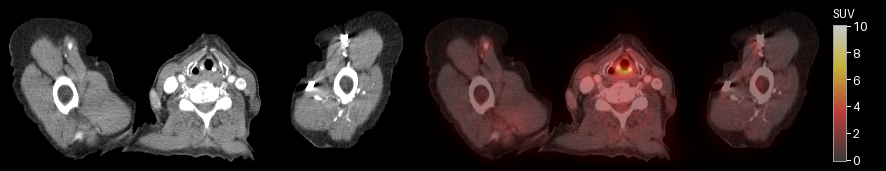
[18F]FDG PET/CT, axial slice; left: CT; right: fused PET/CT.
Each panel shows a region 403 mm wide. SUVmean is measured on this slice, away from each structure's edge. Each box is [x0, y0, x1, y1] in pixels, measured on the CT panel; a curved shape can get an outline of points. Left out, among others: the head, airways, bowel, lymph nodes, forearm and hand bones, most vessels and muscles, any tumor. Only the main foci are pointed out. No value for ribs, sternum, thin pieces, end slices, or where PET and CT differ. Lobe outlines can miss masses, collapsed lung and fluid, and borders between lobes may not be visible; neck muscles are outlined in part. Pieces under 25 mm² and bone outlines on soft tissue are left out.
Middle of the neck.
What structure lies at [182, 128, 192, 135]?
Right paraspinal muscles (part).
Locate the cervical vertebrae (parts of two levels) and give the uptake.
At [185, 83, 224, 102] and [196, 97, 230, 127] and [180, 100, 193, 108]; mean SUV 2.2.
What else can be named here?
Left humerus: [334, 65, 358, 104]; mean SUV 1.2
Right scapula: [76, 133, 81, 138]
Right humerus: [53, 76, 77, 114]; mean SUV 1.2
Focal uptake in the middle of the neck, near the midline, in front of the spine, at [198, 64, 217, 76]: SUV up to 5.8 here.